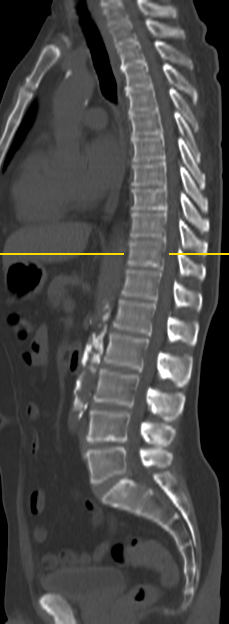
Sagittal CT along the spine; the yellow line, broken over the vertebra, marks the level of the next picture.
The slice is at T11.
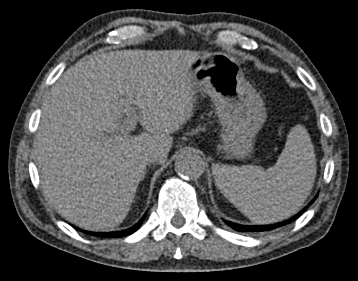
Transverse CT slice, soft-tissue window.
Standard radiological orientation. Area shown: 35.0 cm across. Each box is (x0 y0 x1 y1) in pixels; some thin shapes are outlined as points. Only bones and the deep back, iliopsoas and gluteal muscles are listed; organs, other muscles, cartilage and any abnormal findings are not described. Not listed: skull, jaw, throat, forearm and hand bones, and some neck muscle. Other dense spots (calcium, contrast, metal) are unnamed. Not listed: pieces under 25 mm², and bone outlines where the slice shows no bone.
Part of T10: (175 248 180 258). T11 vertebra: (151 179 204 239). Left 7th rib: (296 67 314 89). Left 8th rib at (321 114 331 135). Left 9th rib: (324 160 332 181). Left 10th rib at (295 210 314 229). Left 11th rib: outline 201,211 213,227 238,236 250,237 260,243 245,246 222,237 210,226 204,226 199,222. Right 7th rib at (47 63 64 82). Right 8th rib: (30 110 40 130). The right 9th rib is at (30 162 38 186). The right 10th rib is at (58 220 86 241). Right 11th rib at outline 153,212 158,219 156,226 135,241 124,241 128,236 138,231 149,220. Left deep back muscles at (184 236 238 258). Right deep back muscles: (122 237 174 258).